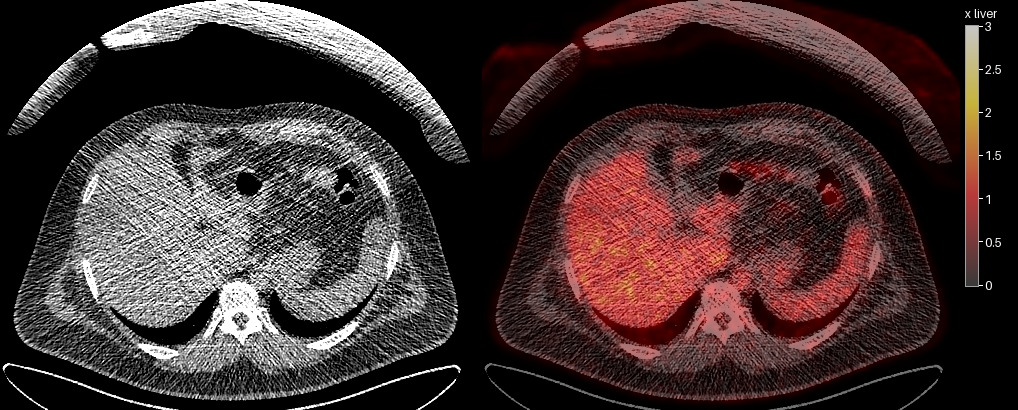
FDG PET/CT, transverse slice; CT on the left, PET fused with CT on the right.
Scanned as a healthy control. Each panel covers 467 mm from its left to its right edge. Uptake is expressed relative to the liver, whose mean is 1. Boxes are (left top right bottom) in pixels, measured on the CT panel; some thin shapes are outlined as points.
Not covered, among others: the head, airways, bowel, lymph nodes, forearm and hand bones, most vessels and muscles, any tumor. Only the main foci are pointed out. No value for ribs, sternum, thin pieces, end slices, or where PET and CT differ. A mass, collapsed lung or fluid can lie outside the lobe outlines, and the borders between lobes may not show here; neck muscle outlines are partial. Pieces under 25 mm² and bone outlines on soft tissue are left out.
Level of the lung bases and upper abdomen.
Liver (83 142 256 324): here 1.0 times the whole liver's mean. Left lower lobe outline 372,291 373,295 356,316 325,335 295,335 281,327 271,312 272,294 276,293 280,304 298,319 309,322 334,319 356,308: mean uptake 0.4 times the liver's. Right lower lobe, outline 214,291 216,296 204,325 191,338 176,344 160,344 143,338 112,310 139,325 164,328 187,319, mean uptake 0.5 times the liver's. Spleen outline 375,217 385,222 386,238 379,276 368,293 345,312 322,318 311,318 292,309 286,301 289,291 325,290 347,274 357,272 364,230: mean uptake 0.8 times the liver's. The stomach is at (269 231 322 292) and (231 165 274 212), mean uptake 0.4 times the liver's. The aorta is at (249 267 271 289), mean uptake 0.9 times the liver's. Inferior vena cava: (211 267 224 276). Left deep back muscles (247 334 299 367): mean uptake 0.3 times the liver's. Right deep back muscles (185 335 238 367): mean uptake 0.3 times the liver's. Vertebrae (parts of two levels): (220 281 259 327) and (220 324 261 342). Right ribs at (83 177 96 202) and (83 260 96 297) and (204 309 222 337) and (139 343 176 357). Left ribs at (371 167 387 193) and (387 243 396 277) and (259 308 277 334) and outline 353,323 356,325 352,331 330,347 308,347 311,343 316,343 343,331.